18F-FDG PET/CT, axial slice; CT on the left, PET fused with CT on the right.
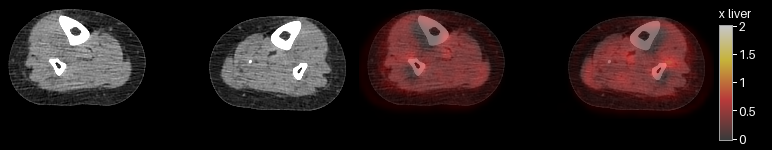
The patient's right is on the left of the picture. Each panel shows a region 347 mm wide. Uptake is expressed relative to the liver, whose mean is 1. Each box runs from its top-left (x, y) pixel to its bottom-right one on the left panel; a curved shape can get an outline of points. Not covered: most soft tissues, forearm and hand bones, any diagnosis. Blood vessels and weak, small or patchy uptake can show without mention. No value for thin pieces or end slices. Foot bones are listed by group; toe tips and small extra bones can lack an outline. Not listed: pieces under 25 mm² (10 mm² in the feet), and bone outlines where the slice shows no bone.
The slice passes through the lower legs.
The left fibula is at (293, 63) to (306, 79). The right fibula is at (49, 58) to (65, 75). Left tibia (271, 20) to (300, 50): mean uptake 0.2 times the liver's. The right tibia is at (59, 16) to (89, 45), mean uptake 0.2 times the liver's.